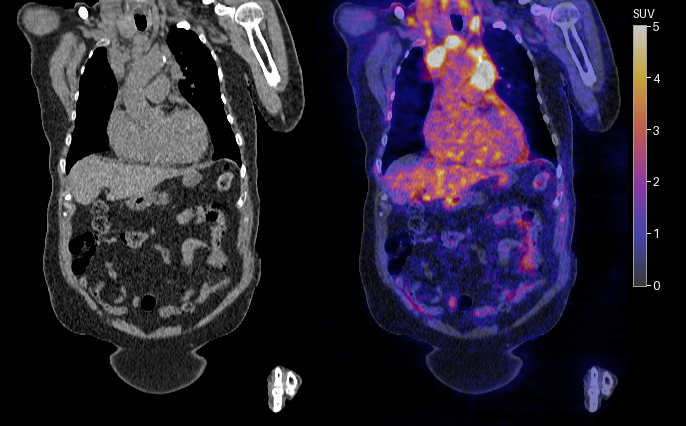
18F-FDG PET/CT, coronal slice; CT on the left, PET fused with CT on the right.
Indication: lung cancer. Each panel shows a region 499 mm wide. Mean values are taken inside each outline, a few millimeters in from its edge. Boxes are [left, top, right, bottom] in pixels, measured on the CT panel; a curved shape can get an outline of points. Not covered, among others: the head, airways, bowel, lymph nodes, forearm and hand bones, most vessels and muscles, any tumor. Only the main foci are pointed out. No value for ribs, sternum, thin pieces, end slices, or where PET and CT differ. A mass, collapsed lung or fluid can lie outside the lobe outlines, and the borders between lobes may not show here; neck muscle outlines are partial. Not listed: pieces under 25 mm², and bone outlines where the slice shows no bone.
The plane lies in the front part of the trunk.
[{"structure": "liver", "location": "[68, 154, 189, 204]", "uptake": "SUVmean 2.4"}, {"structure": "left lower lobe", "location": "[214, 139, 240, 164]", "uptake": "SUVmean 0.2, well below the liver"}, {"structure": "right lower lobe", "location": "[100, 146, 107, 149]"}, {"structure": "right middle lobe", "location": "[65, 103, 112, 172]", "uptake": "SUVmean 0.5, well below the liver"}, {"structure": "left upper lobe", "location": "[167, 26, 234, 147]", "uptake": "SUVmean 0.6, well below the liver"}, {"structure": "right upper lobe", "location": "[76, 47, 116, 117]", "uptake": "SUVmean 0.8, well below the liver"}, {"structure": "pancreas", "location": "[155, 191, 168, 204]"}, {"structure": "stomach", "location": "[126, 190, 156, 209] and [182, 169, 201, 187]", "uptake": "SUVmean 2.2; in or next to it: peak SUV 4.9 in this picture"}, {"structure": "left thyroid lobe", "location": "[147, 11, 151, 27]"}, {"structure": "right thyroid lobe", "location": "[119, 11, 135, 35]", "uptake": "SUVmean 2.0, below the liver"}, {"structure": "myocardium", "location": "outline 175,109 193,109 201,114 207,129 207,145 201,159 193,162 181,162 180,160 172,159 165,153 160,144 157,133 162,135 168,144 182,156 192,156 200,145 200,131 196,120 191,115 185,115 184,113 182,115 168,115", "uptake": "SUVmean 2.5, similar to the liver"}, {"structure": "right atrium", "location": "[107, 109, 156, 160]", "uptake": "SUVmean 2.5, similar to the liver"}, {"structure": "left ventricle", "location": "[155, 114, 199, 155]", "uptake": "SUVmean 2.4, similar to the liver"}, {"structure": "right ventricle", "location": "[141, 139, 174, 164]", "uptake": "SUVmean 2.5, similar to the liver"}, {"structure": "aorta", "location": "[124, 53, 164, 127]", "uptake": "SUVmean 2.5, similar to the liver"}, {"structure": "pulmonary artery", "location": "[144, 77, 168, 100]", "uptake": "SUVmean 2.7, similar to the liver"}, {"structure": "left clavicle", "location": "[203, 0, 217, 3]"}, {"structure": "right clavicle", "location": "[79, 8, 86, 18]"}, {"structure": "left humerus", "location": "outline 244,2 256,2 262,11 262,18 258,23 259,33 268,49 278,75 278,82 275,85 270,85 267,82 263,69 253,52 246,28 235,22 235,11", "uptake": "SUVmean 0.9"}, {"structure": "left scapula", "location": "[215, 2, 235, 20]", "uptake": "SUVmean 1.4"}, {"structure": "right ribs", "location": "[96, 39, 107, 44] and [89, 51, 92, 57] and [80, 68, 83, 72] and [75, 92, 78, 100] and [71, 111, 75, 119] and [65, 135, 70, 144] and [60, 160, 64, 170]"}, {"structure": "left ribs", "location": "[177, 23, 189, 29] and [200, 36, 204, 42] and [211, 51, 215, 59] and [218, 68, 221, 80] and [221, 94, 225, 102] and [227, 114, 231, 123] and [235, 135, 240, 144] and [241, 165, 243, 175] and [238, 191, 245, 205]"}]
Increased uptake in the chest, near the midline, next to the aorta and the pulmonary artery covers [151, 47, 178, 89] (peak above SUV 5, the top of the scale). Increased uptake in the chest, right of the midline covers [109, 36, 147, 67] (peak above SUV 5, the top of the scale). There is a focus of increased uptake in the lower neck or upper chest, near the midline (peak above SUV 5, the top of the scale), at [153, 15, 162, 31]. A focus of increased uptake lies in the lower neck, right of the midline, at [125, 0, 131, 7]; peak SUV 4.7 in this picture. There is a focus of increased uptake in the lower neck, near the midline (peak SUV 4.5 in this picture), at [143, 0, 151, 8]. A focus of increased uptake lies in the lower neck or upper chest, right of the midline, at [91, 17, 96, 25]; peak SUV 4.5 in this picture.